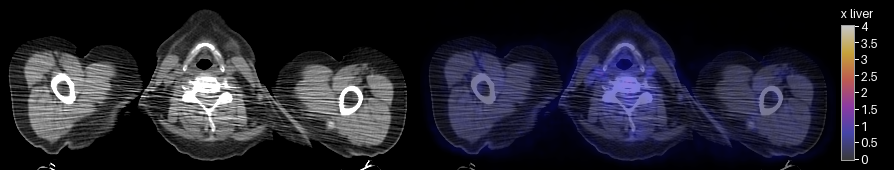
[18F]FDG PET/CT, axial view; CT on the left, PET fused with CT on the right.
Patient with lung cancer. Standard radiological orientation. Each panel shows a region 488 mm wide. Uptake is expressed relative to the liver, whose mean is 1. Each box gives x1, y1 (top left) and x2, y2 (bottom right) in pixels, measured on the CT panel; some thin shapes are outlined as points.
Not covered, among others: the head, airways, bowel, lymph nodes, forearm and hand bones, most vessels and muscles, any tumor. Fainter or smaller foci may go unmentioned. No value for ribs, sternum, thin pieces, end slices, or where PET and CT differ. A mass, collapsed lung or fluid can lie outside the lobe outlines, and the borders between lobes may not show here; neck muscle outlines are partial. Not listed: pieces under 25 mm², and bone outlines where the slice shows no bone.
The slice passes through the middle of the neck.
Anatomy and uptake:
- Left paraspinal muscles (part): x1=216 y1=113 x2=228 y2=129
- Right paraspinal muscles (part): x1=183 y1=114 x2=199 y2=129
- Left humerus: x1=340 y1=85 x2=362 y2=114; about 0.3 x liver
- Right humerus: x1=51 y1=73 x2=74 y2=103; about 0.3 x liver
- Cervical vertebrae (parts of two levels): x1=182 y1=77 x2=232 y2=102 and x1=224 y1=93 x2=230 y2=98 and x1=219 y1=95 x2=228 y2=102 and x1=207 y1=109 x2=212 y2=114 and x1=210 y1=119 x2=214 y2=130; about 0.9 x liver